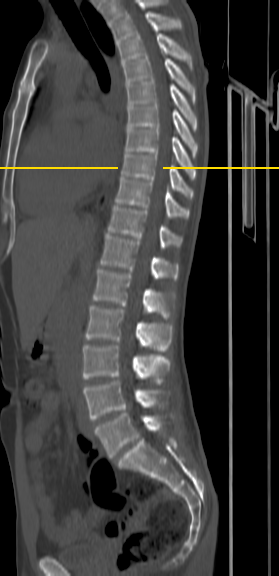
Sagittal CT along the spine; the yellow line, broken over the vertebra, marks the level of the next picture.
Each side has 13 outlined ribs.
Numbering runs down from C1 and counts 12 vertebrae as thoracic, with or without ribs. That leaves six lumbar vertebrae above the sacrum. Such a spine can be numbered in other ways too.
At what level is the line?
The line crosses the T10 vertebral body.
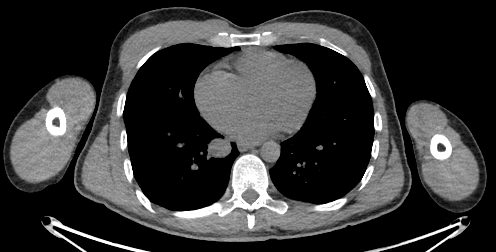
CT, axial slice, soft-tissue window.
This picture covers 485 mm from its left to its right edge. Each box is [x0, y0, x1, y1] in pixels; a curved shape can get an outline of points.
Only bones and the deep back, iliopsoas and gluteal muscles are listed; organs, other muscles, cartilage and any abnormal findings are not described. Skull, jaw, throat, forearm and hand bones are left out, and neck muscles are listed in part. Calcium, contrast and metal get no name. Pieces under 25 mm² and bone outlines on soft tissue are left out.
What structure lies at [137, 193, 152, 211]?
Right 9th rib.
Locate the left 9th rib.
At [362, 168, 371, 186].
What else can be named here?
Left deep back muscles: [256, 211, 310, 229]
Right 5th rib: [137, 51, 153, 67]
Left 7th rib: [375, 115, 380, 130]
Left 6th rib: [366, 80, 374, 96]
T10 vertebra: [218, 155, 286, 215]
Right deep back muscles: [206, 211, 246, 230]
Part of T9: [248, 215, 253, 227]
Right 8th rib: [125, 162, 132, 181]
Right humerus: [46, 107, 65, 135]
Left humerus: [430, 134, 451, 159]
Left 10th rib: [314, 200, 344, 210]
Left 5th rib: [327, 44, 345, 54]
Sternum: [229, 34, 262, 45]
Left 8th rib: [372, 143, 377, 157]
Right 10th rib: [179, 202, 224, 216]
Right 7th rib: [121, 132, 126, 149]
Right 6th rib: [117, 96, 124, 116]